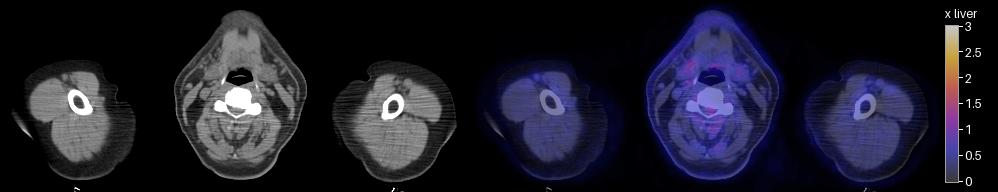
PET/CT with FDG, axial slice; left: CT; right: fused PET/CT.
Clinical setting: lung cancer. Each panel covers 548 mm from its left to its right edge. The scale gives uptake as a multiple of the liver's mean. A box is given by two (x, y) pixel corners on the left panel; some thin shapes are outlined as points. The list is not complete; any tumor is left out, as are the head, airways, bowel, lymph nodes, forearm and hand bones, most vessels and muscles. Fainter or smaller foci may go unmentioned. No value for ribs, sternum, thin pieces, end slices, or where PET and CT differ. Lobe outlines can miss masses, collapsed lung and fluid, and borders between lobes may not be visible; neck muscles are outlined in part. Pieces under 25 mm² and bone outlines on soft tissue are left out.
Middle of the neck.
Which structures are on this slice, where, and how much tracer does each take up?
| Structure | Location | Uptake |
|---|---|---|
| left humerus | (382, 94)-(403, 119) | mean uptake 0.4 times the liver's |
| right humerus | (68, 90)-(91, 115) | mean uptake 0.2 times the liver's |
| cervical vertebrae (parts of two levels) | (230, 88)-(247, 102) and (214, 92)-(259, 111) and (248, 111)-(258, 114) | - |